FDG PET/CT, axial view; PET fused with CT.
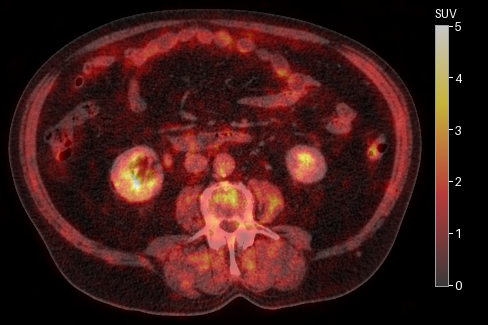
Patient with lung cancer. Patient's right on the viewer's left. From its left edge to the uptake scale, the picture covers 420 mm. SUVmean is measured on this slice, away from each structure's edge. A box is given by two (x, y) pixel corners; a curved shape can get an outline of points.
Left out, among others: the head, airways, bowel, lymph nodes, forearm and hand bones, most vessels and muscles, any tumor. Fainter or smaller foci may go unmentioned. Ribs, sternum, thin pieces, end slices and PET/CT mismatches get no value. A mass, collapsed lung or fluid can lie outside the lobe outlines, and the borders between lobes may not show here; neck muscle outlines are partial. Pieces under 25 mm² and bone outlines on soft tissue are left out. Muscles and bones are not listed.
The slice passes through the abdomen.
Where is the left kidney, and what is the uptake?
At (286, 145)-(327, 183); mean SUV 2.0.
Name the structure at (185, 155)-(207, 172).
IVC, mean SUV 1.5.
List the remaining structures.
Right kidney: (111, 145)-(162, 200); mean SUV 2.5
Aorta: (212, 153)-(234, 175); mean SUV 2.1
On PET there is increased uptake at (125, 174)-(139, 188), in or next to the right kidney (peak above the display maximum of SUV 5).